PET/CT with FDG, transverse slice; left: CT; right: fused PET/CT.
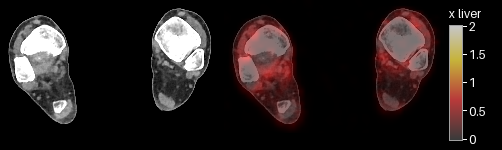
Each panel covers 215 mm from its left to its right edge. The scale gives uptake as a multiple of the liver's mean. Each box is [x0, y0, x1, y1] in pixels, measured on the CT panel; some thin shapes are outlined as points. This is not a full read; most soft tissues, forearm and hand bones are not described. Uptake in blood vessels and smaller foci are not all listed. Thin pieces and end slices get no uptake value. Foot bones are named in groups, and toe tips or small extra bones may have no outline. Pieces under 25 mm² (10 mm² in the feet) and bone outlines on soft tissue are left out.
The slice passes through the ankles or feet.
[{"structure": "left fibula", "location": "[185, 47, 204, 69]", "uptake": "mean uptake 0.1 times the liver's"}, {"structure": "right fibula", "location": "[15, 56, 35, 81]", "uptake": "mean uptake 0.2 times the liver's"}, {"structure": "left tibia", "location": "[156, 16, 201, 63]", "uptake": "mean uptake 0.1 times the liver's"}, {"structure": "right tibia", "location": "[19, 25, 64, 58]", "uptake": "mean uptake 0.2 times the liver's"}, {"structure": "right tarsal bones", "location": "[30, 52, 52, 67] and [55, 104, 64, 112]"}]